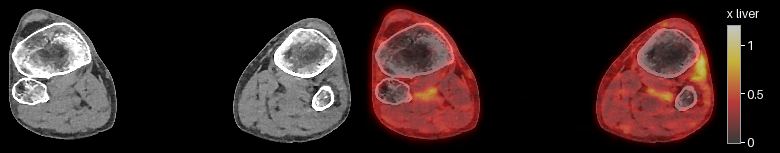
PET/CT with FDG, axial view; left: CT; right: fused PET/CT.
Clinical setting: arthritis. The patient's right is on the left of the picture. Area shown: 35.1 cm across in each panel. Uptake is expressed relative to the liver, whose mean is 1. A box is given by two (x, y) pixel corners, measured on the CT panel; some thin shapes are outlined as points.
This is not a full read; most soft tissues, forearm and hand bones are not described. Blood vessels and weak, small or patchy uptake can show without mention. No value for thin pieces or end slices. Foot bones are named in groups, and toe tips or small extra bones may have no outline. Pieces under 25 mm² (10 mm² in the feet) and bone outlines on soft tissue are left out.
At or near the knees.
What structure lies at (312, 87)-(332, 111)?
Left fibula, about 0.1 x liver.
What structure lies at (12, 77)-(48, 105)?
Right fibula, about 0.1 x liver.
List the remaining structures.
Left tibia: (275, 27)-(337, 77); about 0.1 x liver
Right tibia: (12, 23)-(90, 77); about 0.1 x liver
Focal uptake in the left knee region, next to the left tibia, at (334, 57)-(342, 75): up to 1.1 x liver. Blood vessels and other physiologic uptake can look like this, as can disease.